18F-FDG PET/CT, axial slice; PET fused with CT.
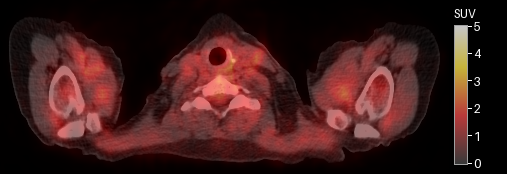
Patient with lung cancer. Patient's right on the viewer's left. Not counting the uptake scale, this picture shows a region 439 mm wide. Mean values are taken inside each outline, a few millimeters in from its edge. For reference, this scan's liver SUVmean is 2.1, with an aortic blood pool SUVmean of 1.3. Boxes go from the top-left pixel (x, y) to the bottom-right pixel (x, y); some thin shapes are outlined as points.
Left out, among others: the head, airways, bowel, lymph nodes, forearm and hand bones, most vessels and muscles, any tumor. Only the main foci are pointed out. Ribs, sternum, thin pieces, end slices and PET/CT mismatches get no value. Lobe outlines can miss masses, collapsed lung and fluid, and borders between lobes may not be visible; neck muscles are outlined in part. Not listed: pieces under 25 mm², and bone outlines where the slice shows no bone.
The slice passes through the lower neck.
Left deep back muscles (part), (226, 110) to (253, 136), SUVmean 1.2. Right deep back muscles (part), (186, 110) to (213, 134), SUVmean 0.8. Left clavicle at (328, 110) to (350, 128). The right clavicle is at (87, 114) to (99, 129). Left humerus, (356, 66) to (393, 121), SUVmean 1.2. The right humerus is at (49, 65) to (83, 118), SUVmean 1.2. The left scapula is at (355, 113) to (377, 136), SUVmean 0.7. Right scapula (59, 109) to (87, 136): SUVmean 0.9. Vertebrae (parts of two levels) (194, 78) to (248, 96) and (237, 95) to (259, 108) and (229, 98) to (243, 108) and (181, 98) to (206, 109) and (195, 101) to (210, 108): SUVmean 1.9.